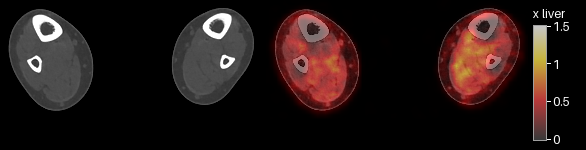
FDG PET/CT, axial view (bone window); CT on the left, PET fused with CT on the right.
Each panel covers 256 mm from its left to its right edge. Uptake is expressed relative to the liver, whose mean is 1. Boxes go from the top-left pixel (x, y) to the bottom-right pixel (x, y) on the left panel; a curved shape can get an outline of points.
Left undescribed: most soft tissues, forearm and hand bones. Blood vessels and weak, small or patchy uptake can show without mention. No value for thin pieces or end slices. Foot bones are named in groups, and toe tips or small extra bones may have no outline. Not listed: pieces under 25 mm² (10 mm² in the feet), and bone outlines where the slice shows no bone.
The slice passes through the lower legs.
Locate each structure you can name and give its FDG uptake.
Left fibula at (220, 54) to (234, 68). Right fibula at (26, 55) to (42, 73). The left tibia is at (203, 11) to (233, 39), mean uptake 0.1 times the liver's. Right tibia (31, 12) to (62, 42): mean uptake 0.1 times the liver's.